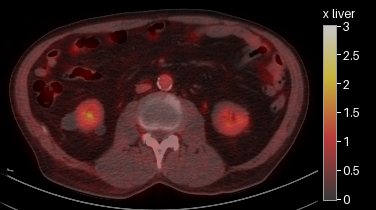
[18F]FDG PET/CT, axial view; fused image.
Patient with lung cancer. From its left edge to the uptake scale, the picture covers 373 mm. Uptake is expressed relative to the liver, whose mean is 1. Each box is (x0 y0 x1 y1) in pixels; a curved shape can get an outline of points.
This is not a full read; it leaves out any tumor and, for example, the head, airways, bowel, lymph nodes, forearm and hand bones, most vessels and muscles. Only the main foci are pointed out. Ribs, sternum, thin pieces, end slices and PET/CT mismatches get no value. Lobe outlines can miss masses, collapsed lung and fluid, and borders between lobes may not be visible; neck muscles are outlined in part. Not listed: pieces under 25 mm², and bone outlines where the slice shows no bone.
Abdomen.
[{"structure": "left kidney", "location": "(211 101 248 134)", "uptake": "mean uptake 0.8 times the liver's"}, {"structure": "right kidney", "location": "(62 100 103 129)", "uptake": "mean uptake 0.8 times the liver's"}, {"structure": "aorta", "location": "(157 74 173 90)"}, {"structure": "inferior vena cava", "location": "(136 84 149 92)"}, {"structure": "left deep back muscles", "location": "(165 145 220 183)", "uptake": "mean uptake 0.3 times the liver's"}, {"structure": "right deep back muscles", "location": "(99 147 154 185)", "uptake": "mean uptake 0.3 times the liver's"}, {"structure": "left psoas", "location": "(184 102 202 137)", "uptake": "mean uptake 0.3 times the liver's"}, {"structure": "right psoas", "location": "(116 104 134 139)", "uptake": "mean uptake 0.3 times the liver's"}, {"structure": "vertebrae (parts of two levels)", "location": "(142 134 148 140) and (170 136 178 149) and outline 148,138 153,139 158,144 166,139 170,139 173,143 172,146 168,146 164,150 159,167 157,166 157,157 153,148 147,144"}]